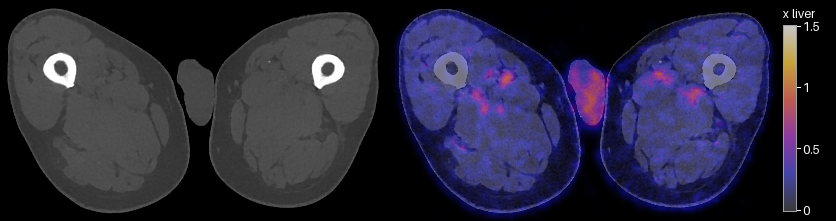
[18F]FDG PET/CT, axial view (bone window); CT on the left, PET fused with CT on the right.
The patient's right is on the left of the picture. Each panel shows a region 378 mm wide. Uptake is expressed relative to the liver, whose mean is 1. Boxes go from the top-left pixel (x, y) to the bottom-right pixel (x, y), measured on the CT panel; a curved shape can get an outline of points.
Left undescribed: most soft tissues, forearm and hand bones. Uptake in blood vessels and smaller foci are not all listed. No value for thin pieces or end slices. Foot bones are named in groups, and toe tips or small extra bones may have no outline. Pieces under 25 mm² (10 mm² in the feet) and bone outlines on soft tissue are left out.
Thighs.
| Structure | Location | Uptake |
|---|---|---|
| left femur | (312, 51) to (344, 87) | mean uptake 0.1 times the liver's |
| right femur | (43, 50) to (77, 87) | mean uptake 0.1 times the liver's |